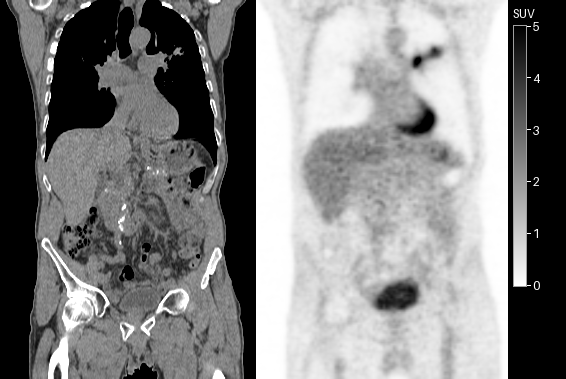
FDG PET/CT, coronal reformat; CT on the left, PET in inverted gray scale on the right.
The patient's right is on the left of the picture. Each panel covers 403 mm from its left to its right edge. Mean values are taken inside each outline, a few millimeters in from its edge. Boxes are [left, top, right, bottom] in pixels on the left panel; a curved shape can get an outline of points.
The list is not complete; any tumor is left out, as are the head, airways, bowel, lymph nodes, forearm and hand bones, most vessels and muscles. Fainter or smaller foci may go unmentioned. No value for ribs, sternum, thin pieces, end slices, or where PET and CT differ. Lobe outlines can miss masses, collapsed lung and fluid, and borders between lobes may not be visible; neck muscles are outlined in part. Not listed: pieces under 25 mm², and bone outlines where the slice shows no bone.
The plane lies in the middle of the trunk.
Urinary bladder [119, 287, 159, 310]: peak SUV 4.7 in this picture. Gallbladder: [98, 178, 101, 185] and [92, 201, 95, 204]. Liver [46, 129, 131, 224]: SUVmean about 2.3. The left lower lobe is at [174, 83, 216, 162], SUVmean about 0.3, well below the liver. Right lower lobe [45, 84, 114, 158]: SUVmean about 0.3, well below the liver. The right middle lobe is at outline 73,81 97,81 96,89 99,92 105,90 113,98 110,102 98,100 82,85 68,83. Left upper lobe, [140, 0, 204, 104], SUVmean about 0.4, well below the liver. The right upper lobe is at [52, 0, 117, 83], SUVmean about 0.3, well below the liver. The pancreas is at [106, 171, 132, 196] and [146, 165, 164, 177], SUVmean about 1.9, below the liver. Stomach [140, 139, 195, 173]: SUVmean about 2.1, similar to the liver. Myocardium outline 159,99 170,101 180,114 180,125 175,134 157,136 156,134 147,134 139,127 140,122 153,131 167,131 173,127 173,114 169,108 159,102: SUVmean about 3.8, above the liver. The left atrium is at [118, 83, 158, 119], SUVmean about 1.8, below the liver. The right atrium is at [115, 107, 127, 121], SUVmean about 1.7, below the liver. The left ventricle is at [141, 103, 173, 130], SUVmean about 3.4, above the liver. Aorta, [130, 30, 150, 48] and [120, 203, 127, 226], SUVmean about 1.6, below the liver. The left iliac artery is at [170, 276, 177, 284] and [172, 251, 175, 258]. Right common iliac artery at [115, 233, 120, 245]. The left external iliac vein is at [167, 280, 174, 288]. Right iliac vein: [98, 274, 103, 284]. Inferior vena cava, [103, 113, 125, 134], SUVmean about 1.9, below the liver. The portal and splenic vein is at [109, 167, 122, 172]. Pulmonary artery, [104, 64, 136, 83] and [139, 58, 153, 72], SUVmean about 1.7, below the liver. Right gluteus medius [36, 265, 48, 309]: SUVmean about 0.8. The right gluteus minimus is at [45, 253, 59, 307], SUVmean about 0.8. The left iliopsoas is at outline 207,255 209,255 209,260 197,283 199,297 194,303 187,291 177,284 177,280 179,276 183,276 190,270 197,268 and [192, 304, 208, 331], SUVmean about 0.8. Right iliopsoas [59, 253, 99, 284] and [69, 334, 76, 344]: SUVmean about 0.8. Left hip bone around the acetabulum, [155, 289, 187, 314], SUVmean about 0.9. Left ilium outline 214,248 218,248 220,256 213,271 208,274 205,286 201,288 200,283: SUVmean about 1.0. The left pubic bone is at [140, 315, 154, 335], SUVmean about 1.2. Right ilium and acetabulum outline 45,236 71,274 87,285 96,287 105,295 108,300 108,309 101,316 95,314 93,304 90,305 86,299 67,295 66,285 60,277 56,263 41,245 41,240: SUVmean about 0.9. Right pubic bone, [120, 321, 133, 340], SUVmean about 0.8. The left femur is at [212, 370, 224, 378]. The right femur is at outline 70,296 86,296 92,306 92,316 89,320 75,325 67,336 66,378 48,378 50,358 65,331 62,313, SUVmean about 0.6. The left humerus is at [208, 0, 219, 3]. The right humerus is at [29, 0, 51, 8], SUVmean about 0.6. Right ribs at [80, 2, 89, 8] and [63, 15, 73, 20] and [55, 28, 61, 37] and [50, 43, 56, 53] and [47, 58, 52, 70] and [46, 75, 51, 83] and [45, 92, 50, 104] and [43, 116, 47, 130] and [41, 144, 44, 157] and [43, 176, 49, 190]. Left ribs at [162, 2, 171, 8] and [181, 15, 188, 22] and [194, 30, 200, 38] and [198, 47, 204, 57] and [202, 64, 207, 72] and [206, 81, 211, 91] and [210, 99, 216, 117] and [214, 129, 220, 143] and [212, 169, 216, 175].
Focal uptake in the chest, left of the midline, next to the left upper lobe, at [156, 56, 167, 67]: peak over SUV 5, where the scale ends. A focus of increased uptake lies in the left lung field, in or next to the left upper lobe, at [173, 47, 183, 55]; peak SUV 4.3 in this picture.